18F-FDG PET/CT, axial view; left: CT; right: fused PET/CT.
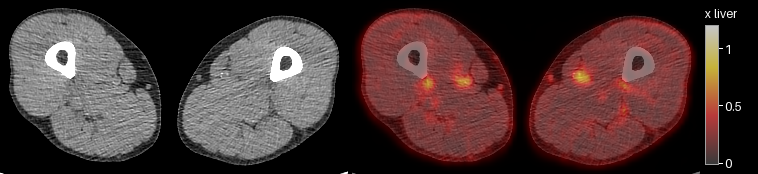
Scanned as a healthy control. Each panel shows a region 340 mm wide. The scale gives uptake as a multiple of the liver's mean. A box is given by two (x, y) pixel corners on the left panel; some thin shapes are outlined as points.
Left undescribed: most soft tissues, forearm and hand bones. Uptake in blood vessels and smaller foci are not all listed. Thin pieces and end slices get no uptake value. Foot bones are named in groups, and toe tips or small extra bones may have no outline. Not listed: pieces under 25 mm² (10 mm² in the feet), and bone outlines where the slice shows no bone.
The slice passes through the thighs.
Left femur (270, 46)-(302, 81): mean uptake 0.1 times the liver's. The right femur is at (45, 41)-(75, 78), mean uptake 0.1 times the liver's.